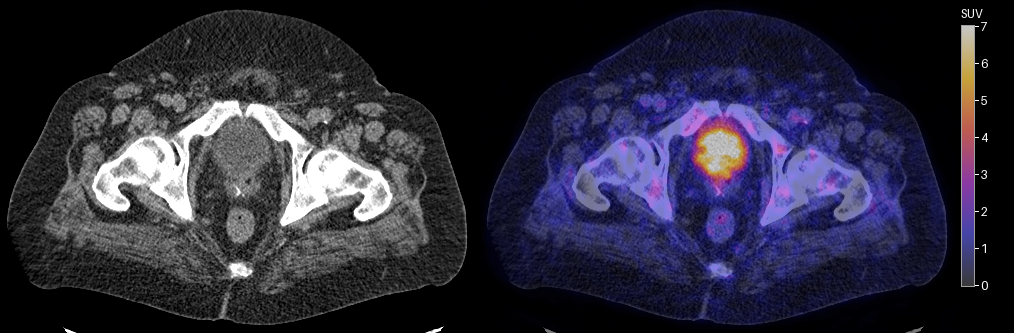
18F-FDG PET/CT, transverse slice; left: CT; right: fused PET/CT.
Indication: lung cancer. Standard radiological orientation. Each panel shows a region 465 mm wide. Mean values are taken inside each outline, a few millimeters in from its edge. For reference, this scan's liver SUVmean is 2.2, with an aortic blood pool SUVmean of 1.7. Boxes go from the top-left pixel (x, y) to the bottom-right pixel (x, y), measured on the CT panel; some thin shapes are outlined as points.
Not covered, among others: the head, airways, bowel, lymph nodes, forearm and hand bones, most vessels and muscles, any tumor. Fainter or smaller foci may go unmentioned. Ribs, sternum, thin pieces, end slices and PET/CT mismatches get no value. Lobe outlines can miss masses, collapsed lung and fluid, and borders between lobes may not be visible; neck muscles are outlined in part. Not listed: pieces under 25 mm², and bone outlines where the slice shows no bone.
Pelvis.
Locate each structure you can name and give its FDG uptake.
The urinary bladder is at (214, 120) to (269, 169), peak over SUV 7, where the scale ends. Left femoral artery: (321, 109) to (331, 121). Right femoral artery at (160, 95) to (171, 106). Left femoral vein: (308, 109) to (320, 124). Right femoral vein: (172, 95) to (185, 111). Left gluteus maximus, (263, 210) to (421, 288), SUVmean about 0.8. The right gluteus maximus is at (55, 202) to (205, 283), SUVmean about 0.8. Left iliopsoas, (334, 125) to (368, 160), SUVmean about 1.0. Right iliopsoas, (131, 109) to (156, 128), SUVmean about 1.0. Left acetabulum, ischium and pubic bone, outline (251, 104) (273, 107) (277, 115) (308, 142) (311, 149) (305, 156) (302, 172) (307, 173) (317, 188) (327, 195) (325, 203) (284, 226) (280, 221) (291, 198) (292, 147) (287, 140) (275, 140) (254, 118) (246, 117), SUVmean about 1.6. The right acetabulum, ischium and pubic bone are at outline (215, 101) (236, 101) (239, 114) (223, 121) (210, 135) (191, 138) (188, 144) (187, 195) (193, 218) (185, 220) (152, 191) (151, 184) (180, 163) (172, 139) (205, 115), SUVmean about 1.9. Coccyx or lowest sacrum at (229, 262) to (251, 277). Left femur (306, 148) to (392, 219): SUVmean about 1.2. Right femur (92, 135) to (174, 210): SUVmean about 1.1.